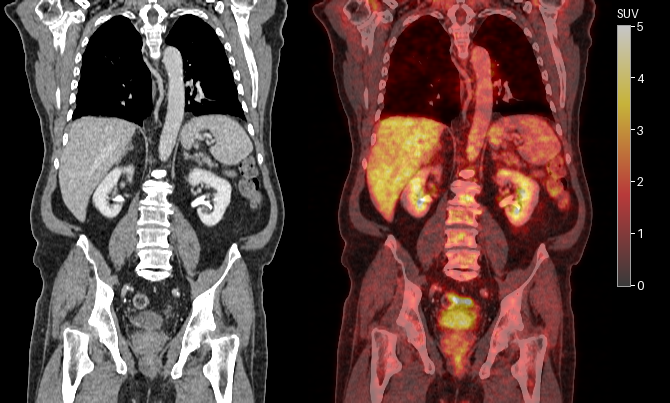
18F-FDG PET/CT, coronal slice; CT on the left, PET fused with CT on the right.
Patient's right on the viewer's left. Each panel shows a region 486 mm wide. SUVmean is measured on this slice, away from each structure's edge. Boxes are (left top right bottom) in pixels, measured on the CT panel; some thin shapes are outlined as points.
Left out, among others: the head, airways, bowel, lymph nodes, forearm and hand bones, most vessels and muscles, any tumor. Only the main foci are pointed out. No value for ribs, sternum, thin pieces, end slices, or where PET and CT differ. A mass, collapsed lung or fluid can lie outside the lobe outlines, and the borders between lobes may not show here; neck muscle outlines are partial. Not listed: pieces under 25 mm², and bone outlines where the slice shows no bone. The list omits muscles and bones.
The plane lies in the back part of the trunk.
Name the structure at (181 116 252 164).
Spleen, SUVmean 2.0.
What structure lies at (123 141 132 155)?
Right adrenal gland.
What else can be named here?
Urinary bladder: (132 311 161 329); peak SUV 4.5 in this picture
Pancreas: (196 154 211 166)
Left lower lobe: (181 52 244 119); SUVmean 0.5
Right lower lobe: (72 56 150 125); SUVmean 0.6
Liver: (58 118 134 220); SUVmean 3.1
Left adrenal gland: (184 152 193 158)
Right upper lobe: (76 17 141 96); SUVmean 0.6
Left kidney: (188 167 230 226); SUVmean 2.6
Aorta: (159 47 184 158); SUVmean 1.8
Left upper lobe: (166 15 234 85); SUVmean 0.5
Right kidney: outline 127,165 132,165 133,169 130,181 126,172 121,171 116,183 107,193 106,200 109,206 120,204 118,213 109,218 102,215 96,207 92,198 93,193 108,172 115,167 126,167; SUVmean 2.5
Increased uptake in or close to the urinary bladder lies at (151 322 155 323); peak SUV 4.5 in this picture. On PET there is increased uptake at (206 208 210 213) and (212 189 216 196), in or next to the left kidney (highest among them: peak above SUV 5, the top of the scale). Increased uptake in or close to the right kidney lies at (109 199 116 207); peak above SUV 5, the top of the scale.
There is also increased uptake at (143 298 162 305) (peak above SUV 5, the top of the scale), outside the named organs.